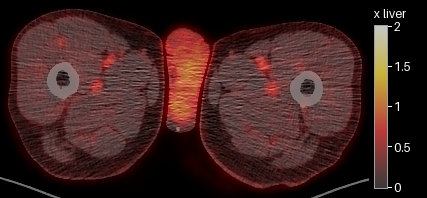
FDG PET/CT, axial slice; fused image.
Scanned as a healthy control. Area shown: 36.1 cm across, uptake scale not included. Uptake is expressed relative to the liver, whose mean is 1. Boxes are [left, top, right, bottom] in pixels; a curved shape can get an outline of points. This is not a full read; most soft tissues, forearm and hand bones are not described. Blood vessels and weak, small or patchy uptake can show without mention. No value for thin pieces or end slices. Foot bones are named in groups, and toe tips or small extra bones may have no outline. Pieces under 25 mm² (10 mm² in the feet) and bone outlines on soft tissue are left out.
Thigh level.
Anatomy and uptake:
Left femur: [290, 70, 322, 106]; about 0.1 x liver
Right femur: [47, 61, 79, 98]; about 0.1 x liver